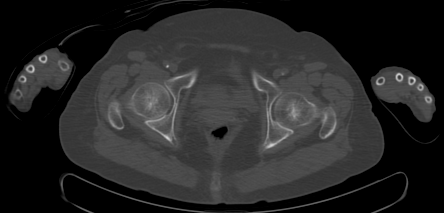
Transverse CT slice, bone window.
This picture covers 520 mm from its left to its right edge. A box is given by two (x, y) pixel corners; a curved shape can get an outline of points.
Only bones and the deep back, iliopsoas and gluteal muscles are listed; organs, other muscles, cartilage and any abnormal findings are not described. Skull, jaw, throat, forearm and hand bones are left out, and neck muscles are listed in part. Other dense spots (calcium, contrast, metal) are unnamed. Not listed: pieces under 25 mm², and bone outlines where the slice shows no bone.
The slice passes through the pelvis.
[{"structure": "left pelvic bone around the acetabulum", "location": "outline (254, 72) (280, 89) (281, 93) (271, 105) (271, 110) (293, 130) (291, 135) (263, 151) (260, 149) (267, 134) (266, 96) (255, 87)"}, {"structure": "right pelvic bone around the acetabulum", "location": "outline (193, 71) (196, 72) (194, 82) (179, 94) (172, 127) (175, 142) (172, 144) (147, 126) (145, 120) (161, 114) (172, 105) (173, 97) (164, 82)"}, {"structure": "coccyx or lowest sacrum", "location": "(211, 181)-(219, 189)"}, {"structure": "left femur", "location": "(274, 92)-(336, 137)"}, {"structure": "right femur", "location": "(127, 82)-(169, 119) and (108, 101)-(122, 128)"}, {"structure": "left gluteus maximus", "location": "(237, 133)-(348, 191)"}, {"structure": "right gluteus maximus", "location": "(95, 127)-(195, 185)"}, {"structure": "right gluteus medius", "location": "(97, 83)-(109, 115)"}, {"structure": "left iliopsoas muscle", "location": "(285, 72)-(310, 94)"}, {"structure": "right iliopsoas muscle", "location": "(140, 61)-(164, 78)"}]